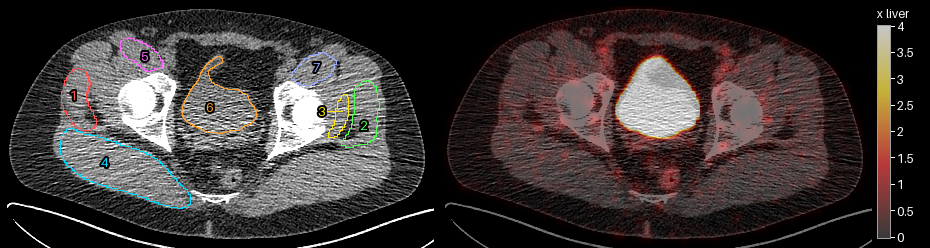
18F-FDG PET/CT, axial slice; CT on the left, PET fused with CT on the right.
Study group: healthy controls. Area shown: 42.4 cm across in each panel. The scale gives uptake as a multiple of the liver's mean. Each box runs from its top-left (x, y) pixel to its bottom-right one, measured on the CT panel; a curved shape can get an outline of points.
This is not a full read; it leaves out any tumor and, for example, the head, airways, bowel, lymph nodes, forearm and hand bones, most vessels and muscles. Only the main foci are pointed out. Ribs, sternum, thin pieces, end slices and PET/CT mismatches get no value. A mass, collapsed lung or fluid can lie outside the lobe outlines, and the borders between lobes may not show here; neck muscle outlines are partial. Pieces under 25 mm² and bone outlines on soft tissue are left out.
The slice passes through the pelvis.
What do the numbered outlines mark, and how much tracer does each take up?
1: right gluteus medius, about 0.3 x liver
2: left gluteus medius, about 0.3 x liver
3: left gluteus minimus, about 0.2 x liver
4: right gluteus maximus, about 0.2 x liver
5: right iliopsoas muscle, about 0.2 x liver
6: bladder, peak above the display maximum of 4 x liver
7: left iliopsoas muscle, about 0.3 x liver
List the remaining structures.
Left external iliac or femoral artery: (286, 58) to (296, 67)
Right external iliac or femoral artery: (158, 48) to (168, 56)
Left external iliac or femoral vein: (275, 65) to (288, 79)
Right external iliac or femoral vein: (164, 54) to (176, 67)
Left gluteus maximus: (237, 140) to (387, 214); about 0.2 x liver
Right gluteus minimus: (94, 91) to (120, 125)
Left iliac bone and acetabulum: (268, 81) to (324, 159); about 0.3 x liver
Right pelvic bone around the acetabulum: (124, 72) to (176, 151); about 0.4 x liver
Sacrum: (195, 192) to (236, 202)
Left femur: (291, 97) to (325, 128); about 0.1 x liver
Right femur: (117, 78) to (155, 118); about 0.2 x liver